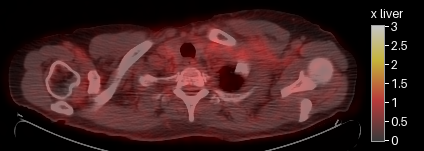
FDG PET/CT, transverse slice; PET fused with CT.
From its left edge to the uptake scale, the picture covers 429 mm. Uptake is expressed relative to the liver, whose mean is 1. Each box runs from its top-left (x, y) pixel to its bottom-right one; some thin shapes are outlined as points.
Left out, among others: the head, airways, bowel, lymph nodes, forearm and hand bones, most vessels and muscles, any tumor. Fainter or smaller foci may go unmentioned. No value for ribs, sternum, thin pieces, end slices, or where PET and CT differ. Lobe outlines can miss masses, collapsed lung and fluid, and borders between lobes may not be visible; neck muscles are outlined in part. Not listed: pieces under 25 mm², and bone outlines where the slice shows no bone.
Level of the thoracic inlet.
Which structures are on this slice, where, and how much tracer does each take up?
[{"structure": "left upper lobe", "location": "(220, 69) to (239, 89)"}, {"structure": "left thyroid lobe", "location": "(191, 40) to (203, 58)"}, {"structure": "right thyroid lobe", "location": "(167, 42) to (180, 62)"}, {"structure": "left deep back muscles", "location": "(196, 100) to (218, 119)", "uptake": "mean uptake 0.4 times the liver's"}, {"structure": "right deep back muscles", "location": "(163, 97) to (185, 117)", "uptake": "mean uptake 0.4 times the liver's"}, {"structure": "left clavicle", "location": "(210, 29) to (236, 45)"}, {"structure": "right clavicle", "location": "outline (144, 42) (149, 42) (149, 47) (118, 78) (117, 72) (124, 57) (133, 48) and outline (116, 81) (116, 86) (110, 97) (96, 108) (93, 108) (90, 96) (104, 91)"}, {"structure": "left humerus", "location": "(305, 57) to (333, 85)", "uptake": "mean uptake 0.4 times the liver's"}, {"structure": "right humerus", "location": "(46, 60) to (79, 99)", "uptake": "mean uptake 0.3 times the liver's"}, {"structure": "left scapula", "location": "(282, 70) to (315, 96) and (300, 98) to (312, 120)", "uptake": "mean uptake 0.6 times the liver's"}, {"structure": "right scapula", "location": "(86, 73) to (100, 95) and (52, 100) to (72, 113)"}, {"structure": "vertebrae (parts of two levels)", "location": "outline (187, 68) (196, 69) (203, 84) (198, 86) (187, 83) (178, 89) (187, 96) (207, 91) (194, 105) (191, 121) (185, 102) (173, 91) (181, 73) and (162, 95) to (167, 100) and (211, 95) to (218, 103)", "uptake": "mean uptake 0.8 times the liver's"}, {"structure": "right rib", "location": "(139, 73) to (179, 85)"}, {"structure": "left ribs", "location": "(235, 63) to (247, 75) and (202, 73) to (208, 80) and (217, 92) to (247, 101)"}]